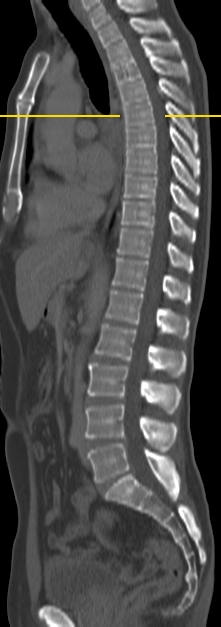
Sagittal CT along the spine; the yellow line, broken over the vertebra, marks the level of the next picture.
Level: T6.
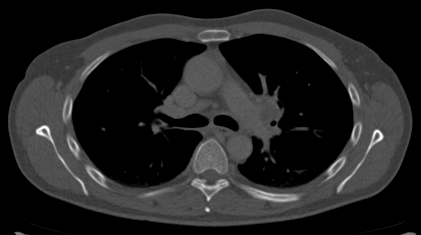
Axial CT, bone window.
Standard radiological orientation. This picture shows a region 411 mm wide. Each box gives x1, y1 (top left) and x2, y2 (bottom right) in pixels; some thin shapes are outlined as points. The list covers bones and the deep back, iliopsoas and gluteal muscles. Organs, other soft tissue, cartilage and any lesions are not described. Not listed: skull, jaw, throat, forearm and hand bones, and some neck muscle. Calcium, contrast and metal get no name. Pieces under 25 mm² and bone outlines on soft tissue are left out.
| Structure | Location |
|---|---|
| T6 | x1=194 y1=138 x2=227 y2=173 and x1=191 y1=178 x2=228 y2=200 |
| left rib 3 | x1=308 y1=44 x2=336 y2=68 |
| left rib 4 | x1=348 y1=84 x2=359 y2=107 |
| left rib 5 | x1=351 y1=121 x2=360 y2=145 |
| left rib 6 | x1=323 y1=157 x2=345 y2=182 |
| left rib 7 | x1=237 y1=184 x2=301 y2=202 |
| right rib 3 | x1=80 y1=54 x2=106 y2=79 |
| right rib 4 | x1=63 y1=97 x2=71 y2=122 |
| right rib 5 | x1=67 y1=135 x2=79 y2=159 |
| right rib 6 | x1=86 y1=166 x2=108 y2=188 |
| right rib 7 | x1=139 y1=188 x2=173 y2=197 |
| sternum | x1=198 y1=29 x2=229 y2=41 |
| left scapula | outline 375,129 382,133 382,139 371,147 356,171 338,190 340,183 364,156 |
| right scapula | outline 42,125 48,126 58,153 70,170 83,182 86,192 59,159 50,141 36,133 36,129 |
| left paraspinal muscles | x1=214 y1=189 x2=254 y2=211 |
| right paraspinal muscles | x1=166 y1=189 x2=203 y2=210 |